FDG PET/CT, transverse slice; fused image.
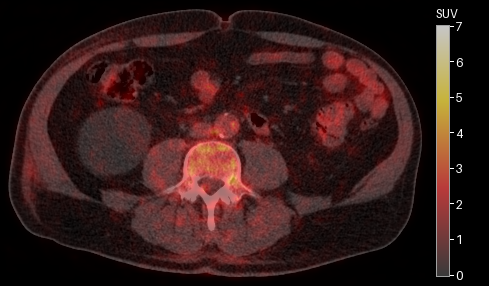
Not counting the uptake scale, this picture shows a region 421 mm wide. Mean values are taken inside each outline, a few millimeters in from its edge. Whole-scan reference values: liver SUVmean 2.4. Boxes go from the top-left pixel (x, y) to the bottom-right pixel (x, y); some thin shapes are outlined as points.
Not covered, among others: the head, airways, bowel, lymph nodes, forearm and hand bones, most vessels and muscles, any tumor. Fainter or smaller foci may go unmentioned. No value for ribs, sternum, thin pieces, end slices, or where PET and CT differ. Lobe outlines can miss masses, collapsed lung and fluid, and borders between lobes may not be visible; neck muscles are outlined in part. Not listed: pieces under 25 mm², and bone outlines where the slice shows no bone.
The slice passes through the abdomen.
The aorta is at (213, 113) to (239, 136), mean SUV 2.0, below the liver. IVC (189, 122) to (211, 136): mean SUV 1.6, below the liver. Left paraspinal muscles (218, 202) to (289, 255): mean SUV 0.9. The right paraspinal muscles are at (133, 200) to (205, 252), mean SUV 0.9. Left psoas muscle (243, 142) to (285, 188): mean SUV 0.8. The right psoas muscle is at (143, 139) to (183, 188), mean SUV 1.1. Vertebrae (parts of two levels), outline (212, 140) (225, 143) (236, 151) (240, 181) (257, 196) (243, 193) (232, 201) (226, 193) (221, 193) (212, 210) (214, 227) (210, 230) (207, 222) (209, 211) (199, 193) (181, 198) (179, 193) (164, 191) (183, 178) (184, 160) (190, 149) and (221, 194) to (228, 202), mean SUV 2.8.